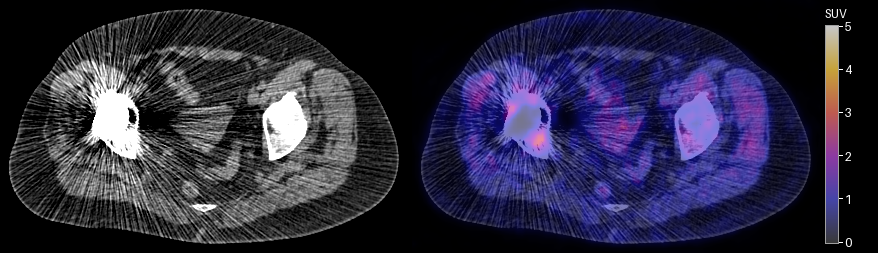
18F-FDG PET/CT, transverse slice; left: CT; right: fused PET/CT.
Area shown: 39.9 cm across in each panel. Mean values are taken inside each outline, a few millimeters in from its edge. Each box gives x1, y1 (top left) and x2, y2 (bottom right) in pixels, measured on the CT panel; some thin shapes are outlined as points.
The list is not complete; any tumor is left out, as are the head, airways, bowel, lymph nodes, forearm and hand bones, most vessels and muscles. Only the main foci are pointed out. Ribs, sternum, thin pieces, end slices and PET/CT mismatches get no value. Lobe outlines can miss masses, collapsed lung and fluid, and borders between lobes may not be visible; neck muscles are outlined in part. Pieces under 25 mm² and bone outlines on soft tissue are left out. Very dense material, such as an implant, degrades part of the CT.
The slice passes through the pelvis.
Anatomy and uptake:
- Urinary bladder: x1=198 y1=121 x2=216 y2=131
- Left external iliac or femoral artery: x1=258 y1=80 x2=266 y2=88
- Right external iliac or femoral artery: x1=130 y1=76 x2=137 y2=81
- Left external iliac or femoral vein: x1=247 y1=89 x2=258 y2=104
- Right external iliac or femoral vein: x1=135 y1=82 x2=148 y2=93
- Left gluteus maximus: outline 349,151 352,158 348,175 329,192 252,221 240,224 224,221 224,213 238,200 328,165; SUVmean 1.0
- Right gluteus maximus: outline 62,154 85,168 158,194 177,205 183,218 170,221 135,205 72,192 62,182 59,170; SUVmean 0.8
- Left gluteus medius: x1=312 y1=89 x2=351 y2=162; SUVmean 1.5
- Right gluteus medius: x1=61 y1=139 x2=92 y2=159
- Left gluteus minimus: x1=301 y1=85 x2=323 y2=151; SUVmean 0.8
- Left iliopsoas: x1=262 y1=65 x2=304 y2=101; SUVmean 1.4
- Right iliopsoas: outline 104,69 117,72 123,81 131,86 132,95 127,95 122,90 121,85 101,78 99,72
- Left ilium and acetabulum: x1=262 y1=92 x2=306 y2=159; SUVmean 1.3
- Right hip bone: x1=92 y1=85 x2=138 y2=158; SUVmean 1.1
- Coccyx or lowest sacrum: x1=193 y1=205 x2=215 y2=212
- Right femur: x1=92 y1=108 x2=129 y2=140; SUVmean 0.7